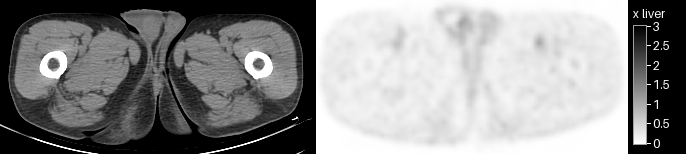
FDG PET/CT, axial slice; CT on the left, PET in inverted gray scale on the right.
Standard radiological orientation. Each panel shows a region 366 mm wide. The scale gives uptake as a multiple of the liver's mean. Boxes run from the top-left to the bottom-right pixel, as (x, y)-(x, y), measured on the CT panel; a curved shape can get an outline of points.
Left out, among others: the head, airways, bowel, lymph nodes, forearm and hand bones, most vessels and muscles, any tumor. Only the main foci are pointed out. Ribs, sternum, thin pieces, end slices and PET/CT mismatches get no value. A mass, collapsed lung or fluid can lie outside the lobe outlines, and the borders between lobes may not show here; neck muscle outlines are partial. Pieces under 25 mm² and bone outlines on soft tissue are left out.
Upper thighs.
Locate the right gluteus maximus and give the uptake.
At (54, 101)-(97, 123); about 0.2 x liver.
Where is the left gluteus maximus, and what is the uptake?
At (213, 94)-(257, 123); about 0.2 x liver.
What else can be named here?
Right femur: (39, 51)-(66, 78); about 0.2 x liver
Left femur: (245, 51)-(272, 78); about 0.3 x liver